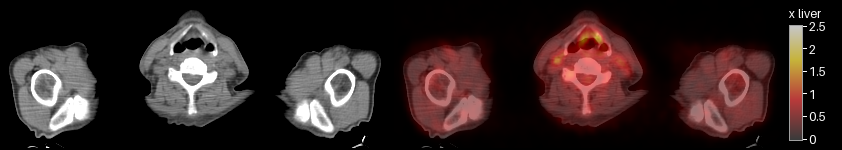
PET/CT with FDG, transverse slice; CT on the left, PET fused with CT on the right.
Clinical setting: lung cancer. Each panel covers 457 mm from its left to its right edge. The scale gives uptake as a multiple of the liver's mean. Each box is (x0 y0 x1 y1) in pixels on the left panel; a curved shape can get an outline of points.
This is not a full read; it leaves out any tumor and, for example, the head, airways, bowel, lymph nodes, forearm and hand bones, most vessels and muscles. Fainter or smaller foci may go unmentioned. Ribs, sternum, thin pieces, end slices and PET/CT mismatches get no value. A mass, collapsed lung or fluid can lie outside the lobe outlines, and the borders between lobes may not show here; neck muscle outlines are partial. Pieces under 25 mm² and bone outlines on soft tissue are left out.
The slice passes through the middle of the neck.
Outlined structures:
Left paraspinal muscles (part): (198 93 214 109); about 0.5 x liver
Right paraspinal muscles (part): (166 90 182 106)
Left clavicle: (298 102 309 120)
Right clavicle: (73 96 87 118)
Left humerus: (325 69 354 106); about 0.5 x liver
Right humerus: (31 69 60 106); about 0.5 x liver
Left scapula: (309 101 331 130); about 0.3 x liver
Right scapula: (51 98 74 129); about 0.4 x liver
Cervical vertebrae (parts of two levels): (184 58 203 68) and outline 182,63 190,69 205,65 206,73 216,73 211,82 202,84 193,92 192,104 195,112 191,113 188,91 178,81 168,77 169,69 179,72
A focus of increased uptake lies in the middle of the neck, left of the midline, in front of the spine, at (201 34 206 41); up to 1.7 x liver. There is a focus of increased uptake in the middle of the neck, near the midline, in front of the spine (up to 1.5 x liver), at (187 36 192 42).